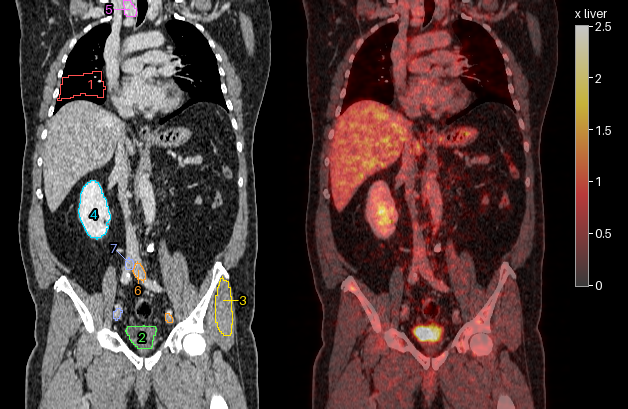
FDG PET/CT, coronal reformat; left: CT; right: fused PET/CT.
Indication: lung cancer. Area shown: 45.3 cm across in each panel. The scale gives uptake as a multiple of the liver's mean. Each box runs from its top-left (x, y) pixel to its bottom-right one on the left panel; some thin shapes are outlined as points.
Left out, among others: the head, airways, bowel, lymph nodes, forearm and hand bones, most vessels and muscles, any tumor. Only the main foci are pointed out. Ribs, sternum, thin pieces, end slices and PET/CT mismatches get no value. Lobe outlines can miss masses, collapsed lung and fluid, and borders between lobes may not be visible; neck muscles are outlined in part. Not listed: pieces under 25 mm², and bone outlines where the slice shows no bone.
The plane lies in the middle of the trunk.
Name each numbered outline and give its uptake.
1: middle lobe of the right lung, about 0.2 x liver
2: bladder, peak above the display maximum of 2.5 x liver
3: left gluteus medius, about 0.3 x liver
4: right kidney, about 1.0 x liver
5: right lobe of the thyroid, about 0.7 x liver
6: left iliac or femoral vein, about 0.6 x liver
7: right iliac or femoral vein, about 0.6 x liver
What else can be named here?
Liver: (43, 101) to (123, 211) and (125, 137) to (134, 153); mean uptake on this slice 1.0 times the whole liver's mean
Lower lobe of the left lung: outline (201, 96) (222, 96) (226, 110) (216, 102) (199, 100) (189, 104) (181, 112) (160, 123) (160, 120) (181, 109) (190, 99) (200, 98)
Lower lobe of the right lung: outline (81, 94) (103, 98) (103, 102) (97, 104) (84, 98) (76, 98) (75, 100) (65, 102) (54, 112) (57, 101) (70, 99)
Upper lobe of the left lung: (165, 21) to (222, 98); about 0.2 x liver
Upper lobe of the right lung: (62, 24) to (110, 76); about 0.2 x liver
Pancreas: (189, 156) to (201, 164); about 0.5 x liver
Stomach with its contents: (151, 128) to (190, 147); about 0.8 x liver
Left lobe of the thyroid: (146, 0) to (156, 20); about 0.3 x liver
Heart muscle: (157, 83) to (179, 113); about 0.4 x liver
Left atrium: (121, 73) to (162, 108); about 0.6 x liver
Right atrium: (111, 94) to (128, 110) and (109, 86) to (112, 91); about 0.5 x liver
Left ventricle: (160, 92) to (164, 106)
Aorta: (138, 174) to (155, 224) and (124, 32) to (162, 52); about 0.6 x liver
Left iliac artery: (144, 280) to (161, 292)
Left external iliac artery: (167, 310) to (171, 314)
Right iliac artery: (121, 270) to (128, 284) and (115, 304) to (120, 307)
IVC: outline (123, 135) (122, 145) (126, 152) (128, 171) (124, 191) (128, 206) (127, 219) (130, 221) (136, 236) (137, 256) (126, 256) (123, 208) (119, 200) (118, 182) (112, 173) (115, 166) (116, 144) and (116, 105) to (133, 117); about 0.6 x liver
Portal or splenic vein: (182, 158) to (190, 164)
Pulmonary artery: (121, 51) to (164, 72); about 0.6 x liver
Right gluteus medius: (52, 302) to (63, 325); about 0.3 x liver
Left gluteus minimus: (205, 298) to (217, 337); about 0.3 x liver
Right gluteus minimus: (62, 295) to (77, 325); about 0.4 x liver
Left iliopsoas muscle: (160, 250) to (211, 320) and (198, 347) to (211, 370); about 0.3 x liver
Right iliopsoas muscle: (74, 270) to (115, 327) and (76, 347) to (90, 367); about 0.3 x liver
Left iliac bone and acetabulum: outline (217, 261) (223, 266) (228, 277) (222, 275) (209, 295) (201, 319) (202, 331) (185, 333) (180, 340) (181, 348) (178, 352) (171, 352) (169, 348) (163, 348) (173, 328) (177, 323) (181, 323) (189, 316) (202, 296) (206, 294) (212, 280) (213, 266); about 0.7 x liver
Left pubis: (145, 351) to (160, 370); about 0.7 x liver
Right iliac bone, acetabulum and pubis: outline (102, 328) (108, 328) (111, 332) (115, 332) (125, 346) (141, 358) (139, 369) (135, 367) (135, 364) (122, 350) (115, 352) (106, 346) (102, 346) (97, 337); about 0.7 x liver
Right iliac bone: outline (60, 276) (66, 278) (73, 292) (85, 306) (91, 319) (92, 331) (88, 331) (71, 296) (63, 290) (54, 288); about 0.7 x liver
Left clavicle: (175, 0) to (183, 1)
Right clavicle: (99, 0) to (107, 3)
Left femur: (182, 334) to (204, 355) and (210, 394) to (226, 408); about 0.6 x liver
Right ribs: (101, 15) to (110, 22) and (84, 26) to (89, 31) and (70, 39) to (75, 48) and (62, 54) to (66, 61) and (57, 71) to (61, 78) and (53, 88) to (58, 98) and (48, 107) to (53, 115) and (41, 129) to (45, 138) and (38, 158) to (40, 164) and (37, 189) to (42, 198)
Left ribs: (174, 13) to (183, 20) and (196, 24) to (202, 31) and (209, 41) to (214, 48) and (215, 54) to (220, 61) and (218, 68) to (223, 76) and (221, 84) to (226, 93) and (227, 101) to (231, 110) and (231, 120) to (236, 128) and (237, 143) to (241, 151) and (239, 178) to (242, 185)
Increased uptake in or close to the bladder lies at (128, 326) to (150, 340); peak above the display maximum of 2.5 x liver. Increased uptake in or close to the right kidney lies at (92, 210) to (95, 213); up to 2.3 x liver.